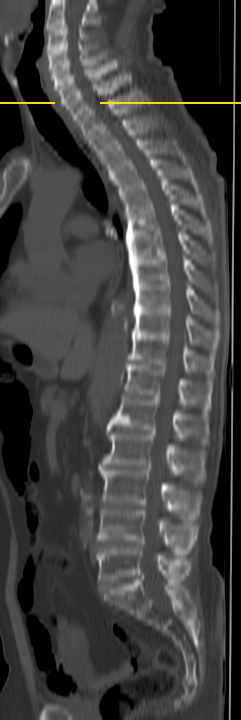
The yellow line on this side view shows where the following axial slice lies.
Level: C7.
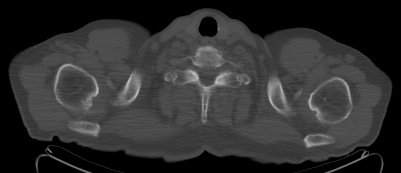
Axial CT, bone window.
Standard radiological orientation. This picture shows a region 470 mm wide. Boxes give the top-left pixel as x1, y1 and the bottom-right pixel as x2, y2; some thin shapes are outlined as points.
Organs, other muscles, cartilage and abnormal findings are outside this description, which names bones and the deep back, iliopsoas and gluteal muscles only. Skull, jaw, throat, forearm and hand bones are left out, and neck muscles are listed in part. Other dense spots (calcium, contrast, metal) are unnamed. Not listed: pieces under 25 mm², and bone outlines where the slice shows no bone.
Anatomy:
Part of C6: x1=198 y1=46 x2=217 y2=52
C7 vertebra: x1=171 y1=51 x2=240 y2=67
Part of T1: outline 176,70 195,72 198,81 205,87 213,84 220,73 236,73 240,85 216,86 209,96 206,120 203,122 202,97 198,85 194,82 173,83
Left 1st rib: x1=238 y1=74 x2=250 y2=83
Right 1st rib: x1=164 y1=73 x2=171 y2=80
Left clavicle: x1=268 y1=77 x2=295 y2=115
Right clavicle: x1=110 y1=71 x2=140 y2=105
Left humerus: x1=308 y1=77 x2=352 y2=124
Right humerus: x1=54 y1=63 x2=98 y2=111
Left scapula: x1=304 y1=134 x2=333 y2=147
Right scapula: x1=69 y1=120 x2=99 y2=135
Left deep back muscles (part): x1=211 y1=89 x2=234 y2=121
Right deep back muscles (part): x1=174 y1=86 x2=198 y2=117